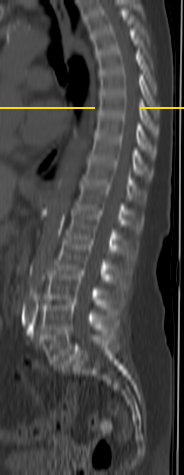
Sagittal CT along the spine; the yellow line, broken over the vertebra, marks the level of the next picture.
The line runs through the body of T8.
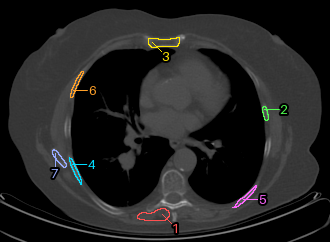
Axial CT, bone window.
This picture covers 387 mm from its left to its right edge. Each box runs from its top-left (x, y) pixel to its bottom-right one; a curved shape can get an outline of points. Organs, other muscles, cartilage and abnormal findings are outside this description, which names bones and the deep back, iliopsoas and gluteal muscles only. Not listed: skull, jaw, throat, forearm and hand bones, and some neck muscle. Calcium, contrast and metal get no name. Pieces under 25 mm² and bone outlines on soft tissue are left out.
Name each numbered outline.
1: right deep back muscles
2: left 6th rib
3: sternum
4: right 7th rib
5: left 8th rib
6: right 5th rib
7: right scapula
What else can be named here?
Part of T7: (172, 212) to (175, 220)
T8 vertebra: (162, 170) to (184, 196) and (147, 200) to (198, 211)
Left 5th rib: (247, 70) to (258, 87)
Left 7th rib: (264, 139) to (270, 157)
Right 6th rib: (65, 118) to (70, 138)
Right 8th rib: (95, 199) to (124, 214)
Left deep back muscles: (179, 208) to (209, 219)